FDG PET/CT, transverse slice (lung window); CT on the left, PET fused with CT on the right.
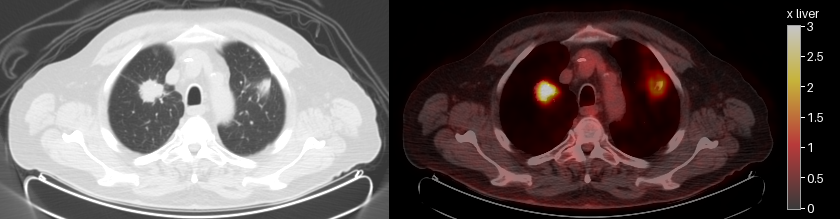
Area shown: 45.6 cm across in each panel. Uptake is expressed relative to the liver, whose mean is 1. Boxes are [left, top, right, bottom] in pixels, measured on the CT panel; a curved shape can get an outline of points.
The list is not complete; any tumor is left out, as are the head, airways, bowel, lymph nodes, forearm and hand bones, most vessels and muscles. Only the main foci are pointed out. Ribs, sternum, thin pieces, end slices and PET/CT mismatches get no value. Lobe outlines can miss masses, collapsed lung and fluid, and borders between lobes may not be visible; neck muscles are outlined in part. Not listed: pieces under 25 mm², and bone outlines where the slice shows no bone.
Thoracic level.
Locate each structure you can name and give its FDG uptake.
| Structure | Location | Uptake |
|---|---|---|
| left upper lobe | [217, 41, 286, 156] | mean uptake 0.2 times the liver's |
| right upper lobe | [107, 43, 183, 154] | mean uptake 0.2 times the liver's |
| aorta | [212, 88, 230, 115] | - |
| left deep back muscles | [198, 160, 223, 179] | mean uptake 0.3 times the liver's |
| right deep back muscles | [161, 160, 189, 181] | mean uptake 0.3 times the liver's |
| left scapula | outline 310,137 324,141 323,146 306,150 280,174 279,179 285,186 273,188 266,182 243,182 246,177 259,178 292,162 | - |
| right scapula | outline 76,130 81,132 87,149 97,159 117,171 137,175 137,183 120,179 110,184 99,183 104,174 103,167 79,143 68,142 63,138 63,134 | - |
| sternum | [178, 25, 218, 42] | - |
| vertebrae (parts of two levels) | [182, 117, 210, 139] and outline 186,137 203,139 205,145 218,154 224,163 218,164 205,156 198,156 202,146 198,141 187,145 191,157 188,160 179,157 164,162 163,158 181,146 and [192, 174, 196, 182] | - |
| right ribs | outline 138,45 140,46 136,52 121,68 109,87 104,90 110,75 124,57 and [102, 129, 117, 150] and outline 177,133 178,141 161,157 143,164 135,164 135,160 159,150 172,141 | - |
| left ribs | outline 257,47 270,58 284,78 289,91 282,86 278,78 271,71 and [273, 130, 290, 152] and outline 211,136 218,146 229,153 253,162 254,165 247,167 227,161 223,153 213,148 210,142 | - |
A focus of increased uptake lies in the right lung field, in or next to the right upper lobe, at [144, 81, 166, 103]; peak over 3 x liver, where the scale ends. A focus of increased uptake lies in the left lung field, in or next to the left upper lobe, at [256, 78, 272, 94]; peak uptake 1.9 times the liver's mean.